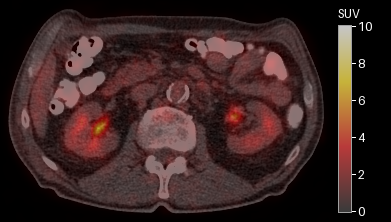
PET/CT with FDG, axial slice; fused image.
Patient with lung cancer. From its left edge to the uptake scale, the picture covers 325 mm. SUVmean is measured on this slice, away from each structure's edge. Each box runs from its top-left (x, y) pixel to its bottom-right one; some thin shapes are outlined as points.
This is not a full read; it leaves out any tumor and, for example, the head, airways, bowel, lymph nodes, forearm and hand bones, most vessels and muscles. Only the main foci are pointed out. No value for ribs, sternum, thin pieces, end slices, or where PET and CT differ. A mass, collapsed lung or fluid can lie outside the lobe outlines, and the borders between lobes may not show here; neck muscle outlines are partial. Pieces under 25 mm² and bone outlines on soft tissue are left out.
Abdomen.
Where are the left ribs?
At (304, 96) to (312, 104) and (285, 145) to (298, 163).
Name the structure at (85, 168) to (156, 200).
Right deep back muscles, SUVmean about 0.5.
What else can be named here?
Right ribs: (22, 110) to (29, 126) and (42, 156) to (55, 169)
Left psoas: (197, 125) to (207, 158)
Pancreas: (117, 62) to (155, 84); SUVmean about 1.3
Left deep back muscles: (171, 170) to (244, 203); SUVmean about 0.6
Vertebrae (parts of two levels): (139, 107) to (195, 151) and (145, 156) to (153, 169) and (176, 156) to (187, 174) and (150, 162) to (180, 197); SUVmean about 1.5
Right kidney: (65, 102) to (118, 157); SUVmean about 2.2
Aorta: (167, 81) to (189, 101); SUVmean about 1.3
Right psoas: (124, 128) to (135, 155)
Inferior vena cava: (131, 84) to (156, 100); SUVmean about 1.1
Left kidney: (227, 101) to (280, 152); SUVmean about 2.1
Liver: (30, 55) to (55, 135); SUVmean about 1.4
Increased uptake in or close to the left kidney lies at (231, 112) to (238, 120); peak SUV 5.1 in this picture. On PET there is increased uptake at (93, 120) to (106, 136), in or next to the right kidney (peak SUV 6.9 in this picture).